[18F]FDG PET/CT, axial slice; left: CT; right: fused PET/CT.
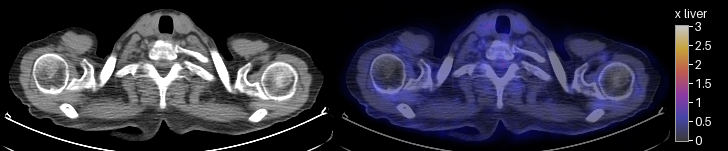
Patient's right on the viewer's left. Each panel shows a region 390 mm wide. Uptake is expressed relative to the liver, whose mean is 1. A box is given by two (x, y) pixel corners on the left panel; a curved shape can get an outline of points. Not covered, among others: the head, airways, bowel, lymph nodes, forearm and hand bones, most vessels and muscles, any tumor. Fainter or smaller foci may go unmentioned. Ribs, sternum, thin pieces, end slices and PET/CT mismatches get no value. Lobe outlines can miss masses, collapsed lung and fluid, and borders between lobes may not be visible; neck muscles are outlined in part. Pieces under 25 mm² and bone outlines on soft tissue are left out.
Level of the thoracic inlet.
[{"structure": "left thyroid lobe", "location": "(173, 17)-(179, 29)"}, {"structure": "right thyroid lobe", "location": "(152, 16)-(159, 30)"}, {"structure": "left deep back muscles", "location": "(168, 80)-(186, 103)", "uptake": "mean uptake 0.5 times the liver's"}, {"structure": "right deep back muscles", "location": "(137, 78)-(156, 101)", "uptake": "mean uptake 0.4 times the liver's"}, {"structure": "left clavicle", "location": "outline (214, 53) (217, 54) (222, 62) (228, 75) (228, 82) (233, 86) (234, 91) (229, 90) (220, 77) (213, 57)"}, {"structure": "right clavicle", "location": "(97, 59)-(114, 86)"}, {"structure": "left humerus", "location": "(260, 62)-(296, 101)", "uptake": "mean uptake 0.1 times the liver's"}, {"structure": "right humerus", "location": "(33, 54)-(68, 94)", "uptake": "mean uptake 0.1 times the liver's"}, {"structure": "left scapula", "location": "(234, 69)-(267, 99) and (251, 108)-(266, 120)", "uptake": "mean uptake 0.3 times the liver's"}, {"structure": "right scapula", "location": "(66, 65)-(96, 90) and (60, 103)-(76, 117)"}, {"structure": "vertebrae (parts of two levels)", "location": "(149, 44)-(176, 59) and outline (147, 64) (161, 78) (166, 77) (175, 64) (191, 74) (189, 79) (177, 77) (166, 86) (164, 107) (160, 106) (159, 85) (149, 76) (134, 77) (132, 74) (135, 68)", "uptake": "mean uptake 0.5 times the liver's"}, {"structure": "right rib", "location": "(119, 65)-(136, 73)"}, {"structure": "left ribs", "location": "(180, 48)-(206, 61) and (186, 62)-(212, 79)"}]